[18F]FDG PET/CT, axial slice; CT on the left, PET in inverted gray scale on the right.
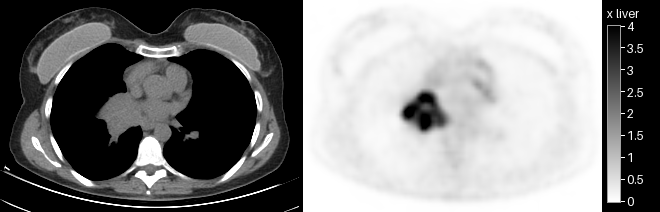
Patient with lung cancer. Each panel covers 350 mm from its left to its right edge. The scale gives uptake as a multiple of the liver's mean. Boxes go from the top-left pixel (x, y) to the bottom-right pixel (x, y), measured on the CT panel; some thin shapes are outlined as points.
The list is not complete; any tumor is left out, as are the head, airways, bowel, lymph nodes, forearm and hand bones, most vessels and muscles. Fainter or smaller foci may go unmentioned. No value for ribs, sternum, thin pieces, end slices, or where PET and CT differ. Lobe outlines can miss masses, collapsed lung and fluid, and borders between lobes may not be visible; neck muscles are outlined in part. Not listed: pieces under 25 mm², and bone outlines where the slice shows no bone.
Chest.
Left lower lobe, (163, 124) to (253, 178) and (182, 126) to (188, 132), mean uptake 0.3 times the liver's. Right lower lobe (51, 115) to (141, 179): mean uptake 0.2 times the liver's. The right middle lobe is at (85, 108) to (97, 118). Left upper lobe, (170, 49) to (256, 129), mean uptake 0.2 times the liver's. The right upper lobe is at (51, 44) to (141, 115), mean uptake 0.3 times the liver's. Left atrium at (142, 101) to (168, 119). Right atrium: (129, 70) to (142, 85). The aorta is at (143, 75) to (167, 97) and (154, 124) to (171, 142), mean uptake 0.7 times the liver's. Junction of the right ventricular outflow tract and the main pulmonary artery (164, 65) to (186, 90): mean uptake 0.7 times the liver's. The left deep back muscles are at (153, 180) to (187, 193), mean uptake 0.4 times the liver's. The right deep back muscles are at (118, 179) to (144, 192), mean uptake 0.4 times the liver's. The left scapula is at (252, 133) to (272, 156). The right scapula is at (32, 137) to (60, 166). The sternum is at (137, 46) to (176, 57). Vertebra: (137, 138) to (162, 165) and (135, 172) to (165, 186). Right ribs: (55, 65) to (69, 84) and (46, 99) to (51, 117) and (51, 138) to (62, 160) and (123, 160) to (138, 175) and (72, 172) to (93, 185). The left ribs are at (235, 62) to (250, 80) and (255, 93) to (261, 111) and (250, 125) to (258, 146) and (220, 160) to (243, 181) and (162, 160) to (185, 179).
Focal uptake in the right lung field, in or next to the right lower lobe, at (97, 89) to (141, 133): peak above 4 times the liver's mean, the top of the scale.